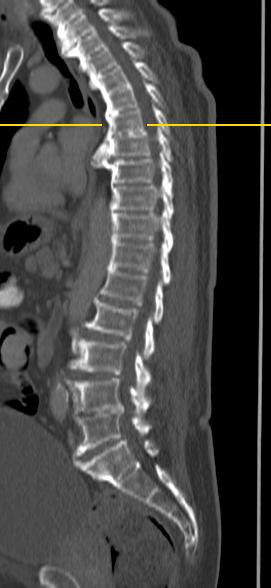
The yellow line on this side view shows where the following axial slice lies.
Level: T7.
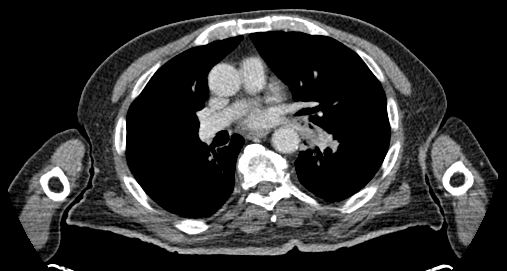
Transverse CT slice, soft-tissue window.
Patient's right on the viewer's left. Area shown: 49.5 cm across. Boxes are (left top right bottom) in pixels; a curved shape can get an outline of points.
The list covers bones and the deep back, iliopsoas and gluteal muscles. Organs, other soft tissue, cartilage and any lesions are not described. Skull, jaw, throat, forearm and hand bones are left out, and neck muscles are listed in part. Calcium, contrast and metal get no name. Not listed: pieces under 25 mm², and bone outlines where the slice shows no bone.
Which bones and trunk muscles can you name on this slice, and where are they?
[{"structure": "T7 vertebra", "location": "(239 144 285 186) and (246 190 288 209)"}, {"structure": "left 3rd rib", "location": "(306 22 325 33)"}, {"structure": "left 4th rib", "location": "(358 51 383 81)"}, {"structure": "left 5th rib", "location": "(387 100 397 129)"}, {"structure": "left 6th rib", "location": "(383 145 397 176)"}, {"structure": "left 7th rib", "location": "(340 188 374 212)"}, {"structure": "left 8th rib", "location": "(286 180 314 203)"}, {"structure": "right 3rd rib", "location": "(195 36 200 44)"}, {"structure": "right 4th rib", "location": "(132 65 158 98)"}, {"structure": "right 5th rib", "location": "(116 120 125 152)"}, {"structure": "right 6th rib", "location": "(126 177 151 209)"}, {"structure": "right 7th rib", "location": "(178 221 208 232)"}, {"structure": "sternum", "location": "(236 17 271 33)"}, {"structure": "left humerus", "location": "(442 161 472 195)"}, {"structure": "right humerus", "location": "(41 166 69 200)"}, {"structure": "left deep back muscles", "location": "(276 201 311 223)"}, {"structure": "right deep back muscles", "location": "(232 205 266 227)"}]